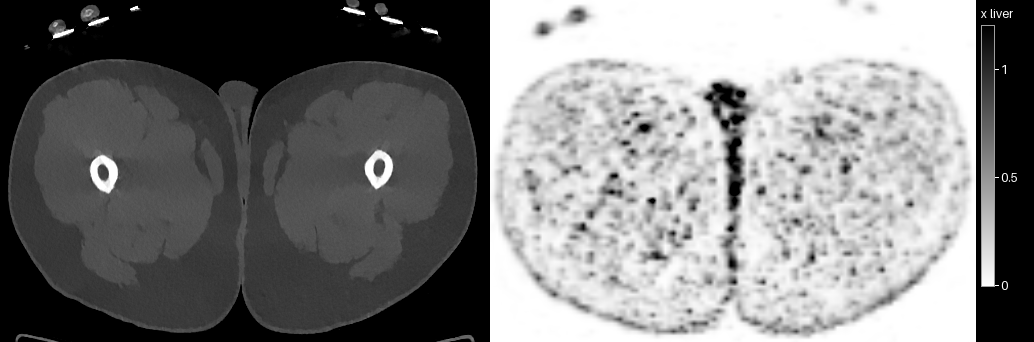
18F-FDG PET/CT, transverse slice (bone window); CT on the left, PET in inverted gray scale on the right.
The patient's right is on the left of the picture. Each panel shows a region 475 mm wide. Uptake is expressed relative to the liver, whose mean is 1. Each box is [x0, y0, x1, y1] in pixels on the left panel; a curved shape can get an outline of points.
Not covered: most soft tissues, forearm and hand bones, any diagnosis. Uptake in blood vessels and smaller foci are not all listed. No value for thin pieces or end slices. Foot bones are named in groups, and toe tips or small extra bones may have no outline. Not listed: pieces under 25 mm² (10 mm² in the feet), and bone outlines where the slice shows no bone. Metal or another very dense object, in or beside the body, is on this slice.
Thighs.
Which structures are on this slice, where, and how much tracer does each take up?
Left gluteus maximus at [380, 240, 393, 259]. Right gluteus maximus, [89, 243, 128, 277], mean uptake 0.3 times the liver's. Left femur, [364, 146, 394, 188], mean uptake 0.2 times the liver's. Right femur, [89, 151, 117, 193], mean uptake 0.1 times the liver's.
Increased uptake between the thighs covers [236, 136, 253, 209] (peak over 1.2 x liver, where the scale ends). Focal uptake in the right thigh, at [148, 124, 161, 132]: peak over 1.2 x liver, where the scale ends. Focal uptake between the thighs, at [215, 83, 255, 117]: peak over 1.2 x liver, where the scale ends. There is a focus of increased uptake between the thighs (peak over 1.2 x liver, where the scale ends), at [230, 112, 255, 130]. Focal uptake between the thighs, at [237, 225, 244, 231]: peak over 1.2 x liver, where the scale ends. Focal uptake in the right thigh, next to the right femur, at [116, 190, 125, 193]: peak over 1.2 x liver, where the scale ends. Blood vessels and other physiologic uptake can look like this, as can disease.